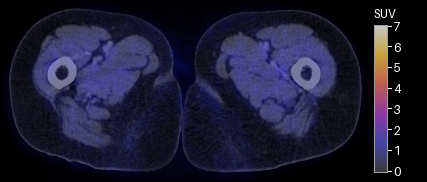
18F-FDG PET/CT, axial slice; PET fused with CT.
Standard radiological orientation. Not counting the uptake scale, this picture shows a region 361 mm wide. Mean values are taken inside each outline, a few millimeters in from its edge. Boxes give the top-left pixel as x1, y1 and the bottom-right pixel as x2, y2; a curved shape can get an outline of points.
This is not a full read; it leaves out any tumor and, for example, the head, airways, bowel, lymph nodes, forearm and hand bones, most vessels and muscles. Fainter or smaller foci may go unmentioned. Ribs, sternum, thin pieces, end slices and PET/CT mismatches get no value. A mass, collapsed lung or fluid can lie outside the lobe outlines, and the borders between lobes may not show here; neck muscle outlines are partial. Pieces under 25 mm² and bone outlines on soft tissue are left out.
Level of the upper thighs, below the pelvic bones.
Left gluteus maximus, x1=281 y1=105 x2=308 y2=132, SUVmean 0.7. Right gluteus maximus, x1=60 y1=104 x2=105 y2=143, SUVmean 0.7. The left femur is at x1=291 y1=57 x2=319 y2=89, SUVmean 0.6. Right femur x1=48 y1=56 x2=75 y2=88: SUVmean 0.5.